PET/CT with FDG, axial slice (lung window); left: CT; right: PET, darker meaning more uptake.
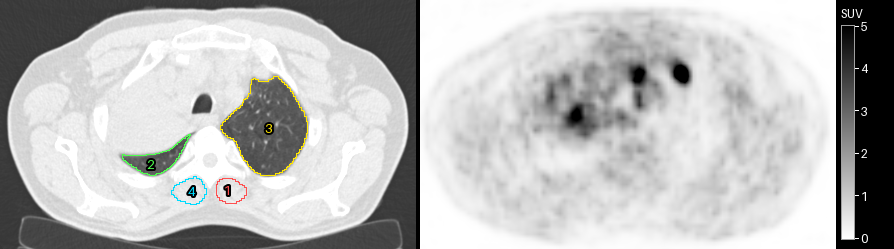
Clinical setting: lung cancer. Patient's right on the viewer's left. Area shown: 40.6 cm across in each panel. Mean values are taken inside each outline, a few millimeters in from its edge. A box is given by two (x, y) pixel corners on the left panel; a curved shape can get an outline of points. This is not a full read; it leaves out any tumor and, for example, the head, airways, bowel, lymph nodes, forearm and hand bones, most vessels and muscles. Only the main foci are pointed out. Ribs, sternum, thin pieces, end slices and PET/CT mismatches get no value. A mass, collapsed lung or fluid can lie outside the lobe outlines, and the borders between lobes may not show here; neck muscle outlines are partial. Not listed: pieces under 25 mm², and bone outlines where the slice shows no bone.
The slice passes through the chest.
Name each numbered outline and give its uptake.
1: left deep back muscles, SUVmean 0.8
2: right upper lobe, SUVmean 0.4
3: left upper lobe, SUVmean 0.5
4: right deep back muscles, SUVmean 0.6
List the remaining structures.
Right clavicle: (177, 54)-(188, 63)
Left scapula: outline (350, 141) (361, 141) (364, 149) (351, 157) (337, 189) (338, 200) (348, 208) (347, 211) (334, 215) (321, 198) (299, 201) (282, 209) (281, 205) (290, 198) (333, 181) (341, 169) (343, 146); SUVmean 0.9
Right scapula: outline (59, 137) (76, 145) (77, 169) (85, 184) (106, 199) (130, 202) (137, 210) (134, 216) (128, 208) (116, 205) (100, 206) (92, 215) (78, 210) (85, 200) (84, 192) (70, 159) (55, 147); SUVmean 1.0
Sternum: (174, 25)-(249, 50)
Vertebrae (parts of two levels): (195, 127)-(219, 135) and outline (217, 136) (223, 141) (225, 160) (242, 172) (243, 178) (224, 172) (209, 186) (197, 172) (192, 172) (175, 182) (175, 173) (195, 157) (195, 141) (200, 138) (211, 140); SUVmean 1.2
Right ribs: outline (157, 41) (161, 43) (153, 52) (161, 58) (149, 70) (123, 86) (123, 82) (136, 69) (148, 47) and (94, 107)-(107, 140) and (183, 144)-(191, 159) and (120, 173)-(155, 187)
Left ribs: outline (262, 41) (275, 48) (281, 66) (295, 85) (296, 92) (279, 73) (273, 72) (263, 63) (262, 58) (267, 57) (268, 48) (263, 46) and (310, 119)-(319, 144) and (228, 143)-(243, 164) and (260, 176)-(293, 187)
There is a focus of increased uptake in the chest, left of the midline, next to the left upper lobe and a left rib (peak above SUV 5, the top of the scale), at (252, 60)-(269, 84). There is a focus of increased uptake in the chest, near the midline (peak above SUV 5, the top of the scale), at (208, 64)-(226, 86). Focal uptake in the chest, right of the midline, at (145, 103)-(174, 135): peak above SUV 5, the top of the scale. Focal uptake in the chest, near the midline, at (216, 91)-(221, 107): peak SUV 4.1 in this picture. A focus of increased uptake lies in the chest, right of the midline, next to a right rib, at (128, 87)-(134, 102); peak SUV 3.7 in this picture.